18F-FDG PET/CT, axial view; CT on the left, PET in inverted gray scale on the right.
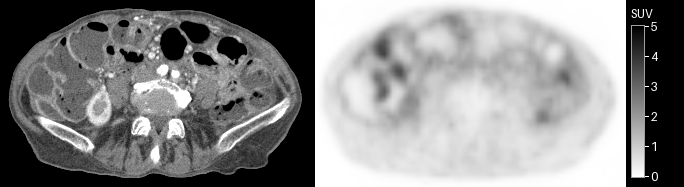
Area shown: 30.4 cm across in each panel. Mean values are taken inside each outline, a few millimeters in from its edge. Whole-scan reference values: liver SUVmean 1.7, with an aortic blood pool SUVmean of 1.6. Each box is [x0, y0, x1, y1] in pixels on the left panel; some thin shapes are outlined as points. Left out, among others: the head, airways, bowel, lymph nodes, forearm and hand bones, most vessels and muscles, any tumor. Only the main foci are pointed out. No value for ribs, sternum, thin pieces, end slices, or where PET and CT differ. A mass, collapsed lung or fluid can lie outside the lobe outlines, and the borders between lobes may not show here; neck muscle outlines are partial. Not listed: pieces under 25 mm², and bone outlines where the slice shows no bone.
Lower abdomen, at the iliac crests.
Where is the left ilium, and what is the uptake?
Outline 286,96 289,106 281,117 260,124 227,151 217,151 216,145 223,133 270,109; SUVmean 0.8.
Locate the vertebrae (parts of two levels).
Outline 157,79 165,79 178,85 188,93 190,100 180,106 176,96 165,88 146,88 141,91 134,88 134,85 140,82 and [131, 116, 148, 134] and [169, 119, 184, 137] and [139, 127, 150, 134] and [168, 127, 178, 137] and [151, 147, 158, 160].
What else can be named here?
Right ilium: outline 36,115 85,136 92,142 92,151 82,151 70,141 52,134 40,124; SUVmean 0.9
Left psoas: [194, 78, 216, 108]; SUVmean 1.0
Left common iliac artery: [171, 70, 179, 78]
Right psoas: [108, 76, 127, 106]; SUVmean 1.0
Left deep back muscles: [163, 141, 210, 174]; SUVmean 0.8
Right kidney: [86, 90, 110, 124]; SUVmean 1.9, similar to the liver
Right common iliac artery: [157, 65, 167, 75]
Right deep back muscles: [99, 138, 148, 174]; SUVmean 0.6